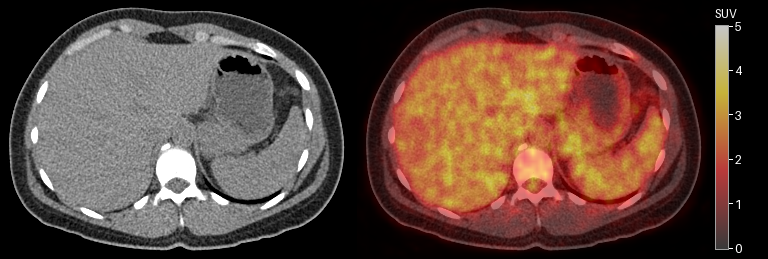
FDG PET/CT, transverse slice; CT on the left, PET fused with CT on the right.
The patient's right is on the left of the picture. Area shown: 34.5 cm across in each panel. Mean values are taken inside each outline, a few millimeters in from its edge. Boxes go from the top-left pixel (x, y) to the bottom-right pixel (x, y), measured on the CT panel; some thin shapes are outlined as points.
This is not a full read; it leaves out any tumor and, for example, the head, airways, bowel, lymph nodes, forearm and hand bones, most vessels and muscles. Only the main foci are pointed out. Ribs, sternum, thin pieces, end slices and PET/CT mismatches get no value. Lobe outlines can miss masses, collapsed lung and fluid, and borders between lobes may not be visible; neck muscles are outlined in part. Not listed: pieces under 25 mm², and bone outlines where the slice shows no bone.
Abdomen.
Liver, (38, 37) to (231, 209), mean SUV 2.7. The lower lobe of the left lung is at (238, 193) to (277, 202). Spleen (210, 106) to (304, 198): mean SUV 2.6. The stomach with its contents is at (199, 54) to (274, 156), mean SUV 1.7. The aorta is at (173, 126) to (194, 145), mean SUV 2.4. The IVC is at (150, 129) to (160, 141). Left paraspinal muscles (185, 202) to (241, 232): mean SUV 0.8. Right paraspinal muscles, (119, 202) to (175, 233), mean SUV 0.9. The vertebra is at (153, 149) to (206, 204), mean SUV 2.6. Right ribs: (38, 82) to (46, 102) and (31, 128) to (37, 142) and (41, 171) to (54, 190) and (134, 197) to (148, 208) and (82, 208) to (103, 218). The left ribs are at (256, 43) to (275, 56) and (296, 71) to (309, 90) and (305, 109) to (311, 128) and (298, 151) to (306, 170) and (211, 193) to (226, 204) and (261, 194) to (283, 209).